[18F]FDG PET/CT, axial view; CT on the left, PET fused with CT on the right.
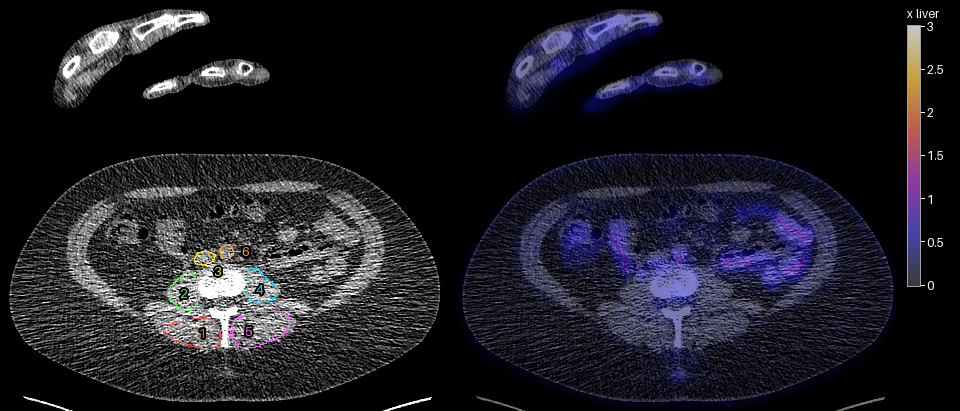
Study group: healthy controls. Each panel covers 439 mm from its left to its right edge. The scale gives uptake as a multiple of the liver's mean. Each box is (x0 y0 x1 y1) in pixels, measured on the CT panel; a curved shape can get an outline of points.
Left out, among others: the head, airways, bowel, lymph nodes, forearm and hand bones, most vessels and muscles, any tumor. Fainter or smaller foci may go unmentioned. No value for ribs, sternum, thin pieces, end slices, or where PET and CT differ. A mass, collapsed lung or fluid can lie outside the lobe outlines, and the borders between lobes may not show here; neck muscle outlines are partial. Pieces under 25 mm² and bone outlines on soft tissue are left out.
Abdomen.
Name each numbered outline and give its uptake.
1: right deep back muscles, mean uptake 0.2 times the liver's
2: right psoas, mean uptake 0.2 times the liver's
3: inferior vena cava, mean uptake 0.4 times the liver's
4: left psoas, mean uptake 0.2 times the liver's
5: left deep back muscles, mean uptake 0.1 times the liver's
6: aorta
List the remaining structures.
Vertebra: (198 271 243 298) and outline 232,307 237,309 235,314 228,318 226,325 226,343 228,346 223,346 221,343 223,341 223,325 219,318 210,314 209,310 225,311